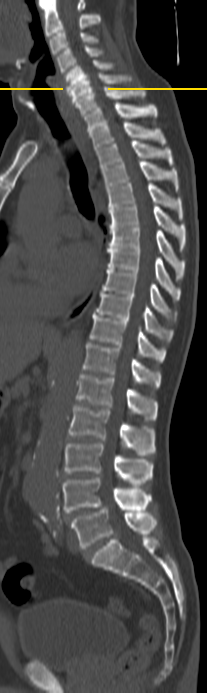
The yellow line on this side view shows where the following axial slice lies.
The line runs through the body of C6.
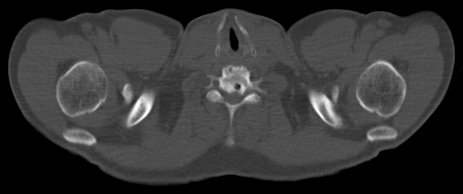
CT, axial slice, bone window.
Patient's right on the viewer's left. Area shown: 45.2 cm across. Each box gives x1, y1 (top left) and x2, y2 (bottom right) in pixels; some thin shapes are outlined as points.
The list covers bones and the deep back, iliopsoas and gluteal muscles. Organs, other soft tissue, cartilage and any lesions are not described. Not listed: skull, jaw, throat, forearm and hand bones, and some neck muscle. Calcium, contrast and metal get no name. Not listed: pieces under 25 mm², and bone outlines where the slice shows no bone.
C6: x1=207 y1=66 x2=266 y2=92 and x1=210 y1=99 x2=221 y2=102. The part of C7 is at x1=225 y1=93 x2=260 y2=115 and x1=207 y1=90 x2=221 y2=98. Left clavicle at x1=309 y1=90 x2=344 y2=128. The right clavicle is at x1=119 y1=90 x2=154 y2=127. Left humerus at x1=355 y1=59 x2=405 y2=117. Right humerus: x1=56 y1=60 x2=107 y2=116. Left scapula: x1=367 y1=124 x2=396 y2=141 and x1=329 y1=88 x2=337 y2=106. The right scapula is at x1=64 y1=128 x2=95 y2=145 and x1=123 y1=84 x2=133 y2=113. Left paraspinal muscles (part): x1=238 y1=107 x2=264 y2=140. The right paraspinal muscles (part) are at x1=193 y1=107 x2=223 y2=139.